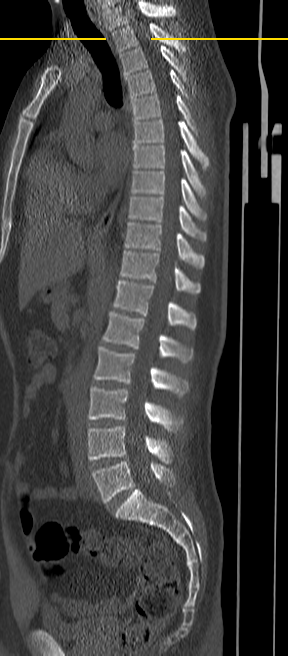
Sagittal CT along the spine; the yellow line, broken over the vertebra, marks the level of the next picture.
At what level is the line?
The line runs through the body of T2.
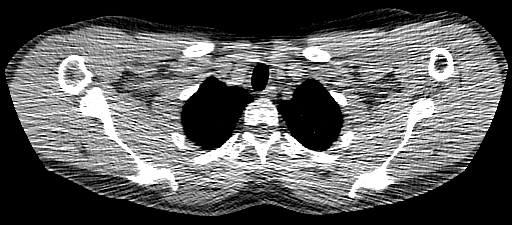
Axial CT, soft-tissue window.
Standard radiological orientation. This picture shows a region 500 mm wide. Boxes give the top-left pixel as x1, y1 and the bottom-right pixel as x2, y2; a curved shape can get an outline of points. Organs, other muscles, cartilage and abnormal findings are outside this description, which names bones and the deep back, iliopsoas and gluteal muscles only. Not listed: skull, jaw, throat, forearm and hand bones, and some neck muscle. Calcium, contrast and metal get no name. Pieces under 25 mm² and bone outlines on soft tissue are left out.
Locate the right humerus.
At x1=58 y1=55 x2=92 y2=94.
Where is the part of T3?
At x1=231 y1=143 x2=243 y2=156 and x1=281 y1=143 x2=294 y2=156 and x1=243 y1=132 x2=253 y2=139 and x1=271 y1=132 x2=279 y2=139.
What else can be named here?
Left clavicle: x1=302 y1=47 x2=330 y2=61
Right 1st rib: x1=180 y1=84 x2=197 y2=99
Left 3rd rib: outline 284,134 289,135 310,151 336,157 333,160 326,160 325,162 321,160 320,162 308,153 298,153
Left humerus: x1=428 y1=47 x2=453 y2=81
Left 1st rib: x1=331 y1=90 x2=345 y2=103
Right scapula: outline 93,88 102,91 122,142 145,162 168,168 176,184 174,189 165,178 141,183 128,176 135,172 132,158 105,134 98,118 84,115 79,109 81,99
Left deep back muscles: x1=268 y1=147 x2=297 y2=174
Left scapula: outline 421,98 433,102 434,112 415,123 407,143 389,162 387,167 392,181 378,189 359,187 351,196 349,193 356,176 380,165 402,141 408,111
Right 2nd rib: x1=172 y1=134 x2=183 y2=148
Left 2nd rib: x1=341 y1=132 x2=353 y2=145
Right deep back muscles: x1=228 y1=147 x2=259 y2=174
T2 vertebra: x1=244 y1=98 x2=277 y2=125 and x1=248 y1=137 x2=279 y2=162
Right 3rd rib: outline 237,134 236,140 227,153 205,163 195,160 201,155 218,149
Right clavicle: x1=183 y1=43 x2=214 y2=57